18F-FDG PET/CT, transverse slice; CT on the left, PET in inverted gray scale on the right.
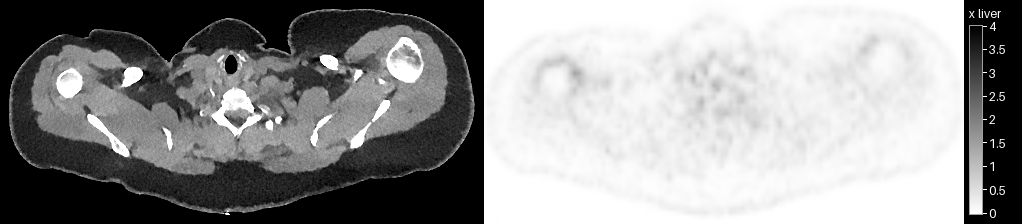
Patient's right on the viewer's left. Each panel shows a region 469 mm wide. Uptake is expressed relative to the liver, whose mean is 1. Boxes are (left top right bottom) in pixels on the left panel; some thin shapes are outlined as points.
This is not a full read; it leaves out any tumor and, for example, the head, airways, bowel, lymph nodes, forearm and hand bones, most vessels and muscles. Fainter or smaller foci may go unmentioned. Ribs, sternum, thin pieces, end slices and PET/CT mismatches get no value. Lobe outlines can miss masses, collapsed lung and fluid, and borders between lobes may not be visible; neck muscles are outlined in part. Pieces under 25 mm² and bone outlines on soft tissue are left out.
Level of the thoracic inlet.
The left lobe of the thyroid is at (243 66 252 83). Right lobe of the thyroid: (207 66 222 85). Left paraspinal muscles (243 127 270 157): about 0.3 x liver. Right paraspinal muscles, (203 125 231 155), about 0.3 x liver. The left clavicle is at (318 54 337 68). Right clavicle: (121 66 145 86). Left humerus (386 37 424 83): about 0.2 x liver. The right humerus is at (54 63 85 100), about 0.1 x liver. The left scapula is at (352 66 391 88) and outline 382,100 389,101 386,111 366,129 360,145 349,149 353,136 366,125 and (313 112 338 146), about 0.4 x liver. Right scapula: outline 88,115 99,118 103,125 130,150 130,157 121,155 112,145 109,136 89,122 and (94 81 120 96) and (166 135 169 149). Vertebrae (parts of three levels) at (224 89 245 99) and outline 244,97 252,104 252,111 230,109 222,115 236,132 218,125 211,117 200,116 200,110 204,107 217,110 223,100 239,103 and (260 106 268 112) and (252 115 260 120) and (247 118 254 125) and (263 120 274 131). The left rib is at (276 116 282 123).